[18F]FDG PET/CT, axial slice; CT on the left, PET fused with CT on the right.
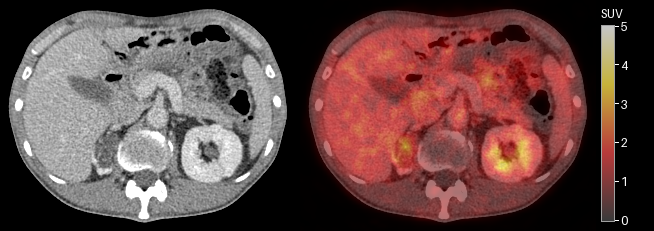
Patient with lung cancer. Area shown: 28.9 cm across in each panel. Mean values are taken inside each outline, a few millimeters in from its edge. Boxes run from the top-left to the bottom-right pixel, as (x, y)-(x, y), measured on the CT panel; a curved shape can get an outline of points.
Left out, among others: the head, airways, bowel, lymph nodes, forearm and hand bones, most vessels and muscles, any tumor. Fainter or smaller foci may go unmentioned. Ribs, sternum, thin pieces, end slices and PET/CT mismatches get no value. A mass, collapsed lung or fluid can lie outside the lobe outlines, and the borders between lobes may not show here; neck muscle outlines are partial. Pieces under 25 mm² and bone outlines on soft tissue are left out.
Abdominal level.
| Structure | Location | Uptake |
|---|---|---|
| left adrenal gland | (176, 118)-(185, 121) | - |
| gallbladder | (69, 76)-(105, 101) | SUVmean 1.2 |
| left kidney | (181, 124)-(242, 181) | SUVmean 2.2 |
| liver | (24, 27)-(143, 180) | SUVmean 1.7 |
| pancreas | outline (139, 70) (165, 74) (177, 82) (183, 96) (217, 105) (231, 121) (227, 124) (184, 112) (179, 104) (178, 87) (169, 78) (158, 75) (144, 78) (135, 87) (135, 95) (132, 93) (126, 100) (124, 90) | SUVmean 1.6 |
| spleen | (246, 58)-(271, 155) | SUVmean 1.4 |
| stomach | (110, 28)-(178, 72) | SUVmean 1.4 |
| aorta | (147, 107)-(168, 127) | SUVmean 1.9 |
| inferior vena cava | (116, 104)-(142, 124) | SUVmean 1.8 |
| portal and splenic vein | (136, 76)-(180, 110) | SUVmean 1.5 |
| left deep back muscles | (152, 187)-(226, 215) | SUVmean 0.8 |
| right deep back muscles | (76, 188)-(138, 215) | SUVmean 0.7 |
| left psoas | (170, 158)-(177, 172) | - |
| right psoas | (113, 165)-(118, 175) | - |
| vertebrae (parts of two levels) | (141, 131)-(165, 144) and (121, 161)-(132, 170) and (126, 181)-(134, 195) and (156, 181)-(166, 200) and (129, 187)-(162, 218) | - |
| right ribs | (22, 67)-(31, 78) and (16, 99)-(21, 109) and (24, 141)-(31, 155) and (50, 176)-(63, 181) | - |
| left ribs | (266, 65)-(274, 77) and (273, 96)-(280, 106) and (266, 139)-(272, 153) and (236, 173)-(248, 180) | - |